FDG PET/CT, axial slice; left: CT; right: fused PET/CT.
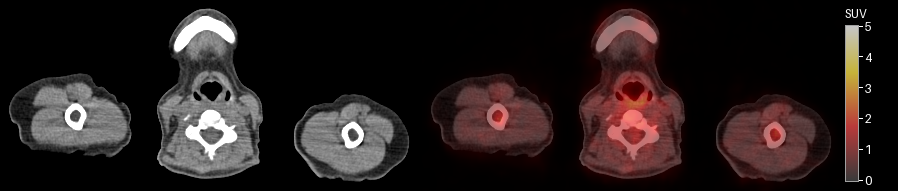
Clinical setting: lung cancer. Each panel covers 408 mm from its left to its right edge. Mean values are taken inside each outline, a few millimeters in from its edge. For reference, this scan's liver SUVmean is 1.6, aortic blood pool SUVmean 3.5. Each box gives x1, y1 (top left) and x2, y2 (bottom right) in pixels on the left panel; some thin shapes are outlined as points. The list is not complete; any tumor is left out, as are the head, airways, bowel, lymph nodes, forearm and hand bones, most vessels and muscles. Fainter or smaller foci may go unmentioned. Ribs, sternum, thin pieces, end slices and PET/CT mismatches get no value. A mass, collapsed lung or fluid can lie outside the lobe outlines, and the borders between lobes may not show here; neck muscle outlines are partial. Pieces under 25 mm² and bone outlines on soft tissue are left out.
Level of the middle cervical spine.
The left humerus is at x1=342 y1=122 x2=363 y2=148, SUVmean about 1.5. Right humerus, x1=65 y1=103 x2=85 y2=129, SUVmean about 1.4. Cervical vertebrae (parts of two levels) at x1=201 y1=110 x2=220 y2=124 and outline 222,119 227,127 233,125 235,138 217,146 211,158 208,153 210,151 198,139 190,138 185,131 188,125 198,127 201,120 206,125 198,130 201,138 207,144 216,144 224,131 213,125.